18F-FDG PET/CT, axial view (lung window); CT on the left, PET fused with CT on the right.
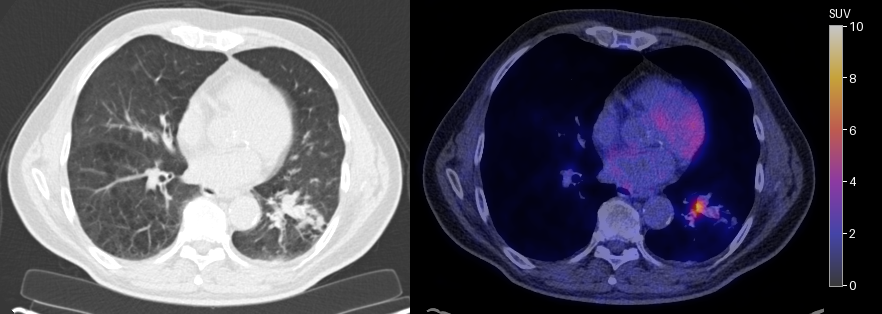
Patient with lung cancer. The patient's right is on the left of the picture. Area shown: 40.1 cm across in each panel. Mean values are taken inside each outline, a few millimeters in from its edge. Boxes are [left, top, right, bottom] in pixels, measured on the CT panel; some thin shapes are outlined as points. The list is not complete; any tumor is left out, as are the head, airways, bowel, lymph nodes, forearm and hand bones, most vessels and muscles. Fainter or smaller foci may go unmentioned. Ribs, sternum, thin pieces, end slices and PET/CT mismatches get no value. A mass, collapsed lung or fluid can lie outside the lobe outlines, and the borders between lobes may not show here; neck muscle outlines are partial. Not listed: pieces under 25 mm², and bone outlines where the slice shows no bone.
The slice passes through the chest.
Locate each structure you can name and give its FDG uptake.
Left lower lobe, [232, 166, 340, 259], SUVmean about 0.8. Right lower lobe [67, 142, 200, 259]: SUVmean about 0.6. The right middle lobe is at [70, 57, 223, 161], SUVmean about 0.5. The left upper lobe is at [233, 46, 345, 178], SUVmean about 0.4. Right upper lobe [96, 34, 226, 70]: SUVmean about 0.3. Myocardium, [241, 93, 294, 159], SUVmean about 3.0. Left atrium, [192, 145, 258, 189], SUVmean about 2.1. The right atrium is at [176, 99, 203, 147], SUVmean about 1.6. The left ventricle is at [261, 116, 278, 139] and [238, 122, 254, 144]. Right ventricle [215, 76, 268, 116]: SUVmean about 1.9. Aorta, [229, 196, 260, 229] and [207, 117, 234, 145], SUVmean about 1.7. The left deep back muscles are at [205, 263, 255, 287], SUVmean about 1.1. Right deep back muscles [149, 260, 194, 286]: SUVmean about 1.0. Right scapula at [33, 169, 48, 197]. Sternum at [195, 30, 221, 48]. The vertebrae (parts of three levels) are at [184, 202, 224, 242] and [184, 247, 194, 252] and [181, 250, 224, 269] and [210, 250, 221, 252] and [195, 276, 201, 282]. Right ribs: [76, 49, 111, 93] and [61, 134, 69, 165] and [62, 188, 74, 222] and [155, 233, 184, 263] and [90, 248, 120, 269]. Left ribs at [313, 62, 337, 89] and [339, 116, 349, 141] and [341, 165, 348, 192] and [299, 219, 337, 266] and [222, 236, 248, 266].
Focal uptake in the chest, left of the midline, next to the left lower lobe, at [276, 198, 291, 218]: peak SUV 7.8 in this picture.